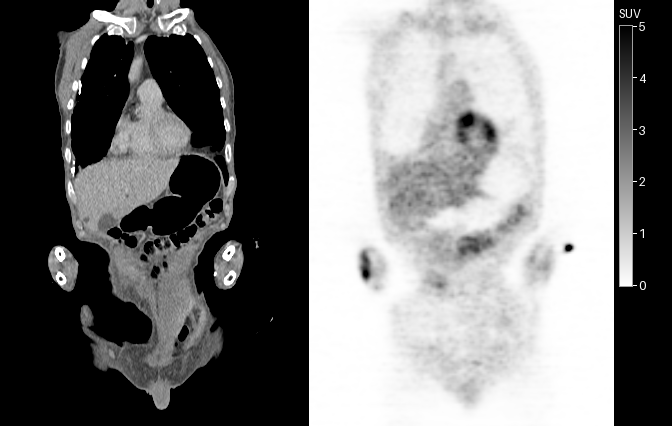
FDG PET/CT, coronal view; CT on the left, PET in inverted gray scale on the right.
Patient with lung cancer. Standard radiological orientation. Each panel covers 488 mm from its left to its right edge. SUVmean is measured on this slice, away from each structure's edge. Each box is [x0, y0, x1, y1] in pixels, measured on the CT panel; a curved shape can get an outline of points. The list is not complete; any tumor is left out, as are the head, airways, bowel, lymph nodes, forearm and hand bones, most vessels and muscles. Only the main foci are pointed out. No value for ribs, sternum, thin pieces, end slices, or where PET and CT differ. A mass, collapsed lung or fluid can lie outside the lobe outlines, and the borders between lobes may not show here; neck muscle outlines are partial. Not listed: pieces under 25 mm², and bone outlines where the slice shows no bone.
The plane lies in the front part of the trunk.
The gallbladder is at [98, 214, 114, 230], SUVmean 1.4. Liver [74, 158, 179, 230]: SUVmean 2.1. Left lower lobe: [214, 156, 227, 181] and [206, 141, 223, 151]. Right lower lobe: [73, 141, 102, 166]. Right middle lobe [71, 101, 121, 155]: SUVmean 0.3. Left upper lobe, [145, 34, 224, 147], SUVmean 0.4. Right upper lobe, [76, 34, 131, 106], SUVmean 0.3. Stomach, [167, 154, 222, 219] and [146, 214, 170, 234] and [151, 206, 153, 209], SUVmean 0.4. Myocardium [148, 111, 191, 151]: SUVmean 3.7. The right atrium is at [112, 114, 128, 149], SUVmean 1.4. The left ventricle is at [159, 116, 186, 147], SUVmean 2.9. Right ventricle, [126, 99, 165, 157], SUVmean 1.6. Aorta at [127, 56, 142, 83]. Portal and splenic vein at [124, 188, 130, 192]. The pulmonary artery is at [137, 79, 162, 104], SUVmean 1.5. The left clavicle is at [158, 9, 187, 29], SUVmean 1.1. Right clavicle, [93, 11, 135, 33], SUVmean 1.3. Right ribs at [91, 36, 97, 44] and [82, 58, 85, 68] and [72, 81, 80, 89] and [68, 99, 71, 108] and [65, 120, 69, 132] and [65, 148, 70, 160] and [68, 180, 73, 192]. Left ribs at [181, 26, 184, 35] and [194, 36, 200, 42] and [207, 58, 212, 67] and [216, 77, 220, 87] and [220, 98, 224, 108] and [224, 118, 229, 130] and [225, 145, 230, 160].
There is a focus of increased uptake in or next to an elbow, forearm or hand (peak above SUV 5, the top of the scale), at [54, 268, 59, 277].
There is also increased uptake at [256, 246, 262, 250] (peak above SUV 5, the top of the scale), outside the named organs.